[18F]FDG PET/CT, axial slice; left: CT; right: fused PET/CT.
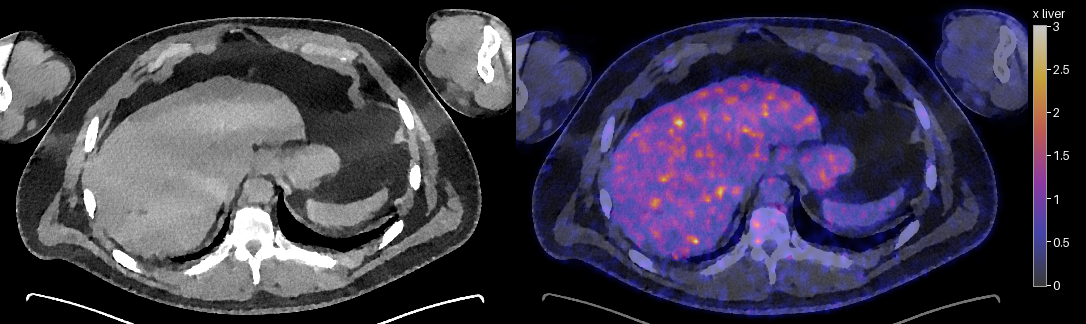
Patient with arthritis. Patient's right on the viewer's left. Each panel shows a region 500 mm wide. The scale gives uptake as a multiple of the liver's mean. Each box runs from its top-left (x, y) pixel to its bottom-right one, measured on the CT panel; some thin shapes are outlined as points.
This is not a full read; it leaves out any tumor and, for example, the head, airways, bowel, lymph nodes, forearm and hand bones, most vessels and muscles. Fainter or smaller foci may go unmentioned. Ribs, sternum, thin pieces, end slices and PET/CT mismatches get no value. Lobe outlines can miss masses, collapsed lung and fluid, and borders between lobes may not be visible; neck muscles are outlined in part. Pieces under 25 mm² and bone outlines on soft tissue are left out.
Level of the lung bases and upper abdomen.
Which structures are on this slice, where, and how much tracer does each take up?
Liver (90, 70) to (304, 257): here 1.0 times the whole liver's mean. Lower lobe of the left lung at outline (279, 197) (296, 223) (325, 240) (350, 240) (375, 230) (383, 231) (375, 239) (349, 251) (296, 242) (288, 239) (279, 226). Lower lobe of the right lung: (215, 221) to (228, 242) and (178, 252) to (205, 260). The spleen is at (305, 186) to (392, 231), about 0.7 x liver. The stomach with its contents is at (273, 141) to (341, 190), about 1.0 x liver. Aorta (242, 178) to (272, 202): about 0.7 x liver. The IVC is at (229, 164) to (234, 171). The left paraspinal muscles are at (261, 261) to (328, 291), about 0.2 x liver. Right paraspinal muscles (188, 261) to (251, 294): about 0.2 x liver. Left humerus (477, 25) to (501, 82): about 0.2 x liver. Right humerus: (0, 75) to (11, 110). Vertebrae (parts of two levels), (229, 209) to (287, 262) and (250, 261) to (258, 285), about 0.8 x liver. Right ribs: (86, 118) to (97, 151) and (84, 190) to (94, 218) and outline (227, 236) (230, 237) (232, 246) (220, 260) (203, 271) (182, 274) (213, 255) and (114, 250) to (139, 271). The left ribs are at (398, 99) to (413, 128) and (411, 165) to (419, 189) and (378, 221) to (402, 248) and outline (277, 233) (295, 247) (327, 256) (333, 265) (317, 265) (291, 256) (276, 244).